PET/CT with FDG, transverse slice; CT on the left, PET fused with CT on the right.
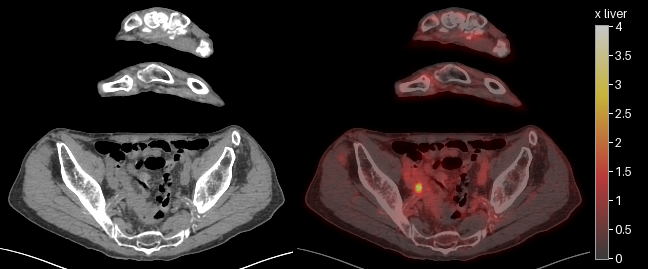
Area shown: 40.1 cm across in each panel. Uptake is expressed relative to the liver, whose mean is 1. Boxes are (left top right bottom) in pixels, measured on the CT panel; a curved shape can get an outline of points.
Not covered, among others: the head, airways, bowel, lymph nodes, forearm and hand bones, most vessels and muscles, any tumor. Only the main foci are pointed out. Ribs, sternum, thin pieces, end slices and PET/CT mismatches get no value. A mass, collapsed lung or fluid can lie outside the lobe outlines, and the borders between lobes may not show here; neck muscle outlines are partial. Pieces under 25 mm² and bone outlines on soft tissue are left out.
The slice passes through the pelvis.
[{"structure": "left iliac artery", "location": "(184 158 191 169)"}, {"structure": "right iliac artery", "location": "(106 157 112 177)"}, {"structure": "left iliac vein", "location": "(180 168 189 184)", "uptake": "mean uptake 1.0 times the liver's"}, {"structure": "right iliac vein", "location": "(108 176 117 188)"}, {"structure": "left gluteus maximus", "location": "outline 251,209 253,210 247,220 224,233 186,250 180,247 183,242 209,226", "uptake": "mean uptake 0.2 times the liver's"}, {"structure": "right gluteus maximus", "location": "outline 33,206 52,209 111,237 120,250 112,250 60,227 43,217", "uptake": "mean uptake 0.2 times the liver's"}, {"structure": "left gluteus medius", "location": "outline 251,146 257,150 268,170 268,191 264,200 256,207 206,222 210,214 218,210 246,183 251,167", "uptake": "mean uptake 0.2 times the liver's"}, {"structure": "right gluteus medius", "location": "outline 38,150 42,153 43,165 50,182 62,196 86,213 88,219 73,216 53,207 32,205 27,199 25,181 28,161", "uptake": "mean uptake 0.3 times the liver's"}, {"structure": "left gluteus minimus", "location": "outline 244,146 247,150 247,161 241,183 234,193 216,205 219,197 234,180 240,151", "uptake": "mean uptake 0.3 times the liver's"}, {"structure": "right gluteus minimus", "location": "outline 46,146 52,147 59,174 76,195 78,202 62,193 51,176 44,157", "uptake": "mean uptake 0.4 times the liver's"}, {"structure": "left iliopsoas", "location": "outline 226,134 229,135 229,143 216,160 204,172 194,175 191,171 194,158 200,156", "uptake": "mean uptake 0.3 times the liver's"}, {"structure": "right iliopsoas", "location": "outline 62,135 69,136 85,150 100,158 103,164 100,178 96,179 85,171 69,147 61,140", "uptake": "mean uptake 0.3 times the liver's"}, {"structure": "left ilium", "location": "(193 146 235 212) and (184 229 189 236)", "uptake": "mean uptake 0.4 times the liver's"}, {"structure": "right ilium", "location": "outline 57,143 64,143 67,146 83,171 100,187 105,202 105,211 113,224 113,232 107,233 103,229 62,178", "uptake": "mean uptake 0.4 times the liver's"}, {"structure": "sacrum", "location": "(114 225 183 253)", "uptake": "mean uptake 0.4 times the liver's"}]
Further areas of uptake in the abdomen or pelvis: (118 184 124 191); peak uptake 3.7 times the liver's mean.